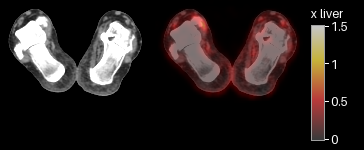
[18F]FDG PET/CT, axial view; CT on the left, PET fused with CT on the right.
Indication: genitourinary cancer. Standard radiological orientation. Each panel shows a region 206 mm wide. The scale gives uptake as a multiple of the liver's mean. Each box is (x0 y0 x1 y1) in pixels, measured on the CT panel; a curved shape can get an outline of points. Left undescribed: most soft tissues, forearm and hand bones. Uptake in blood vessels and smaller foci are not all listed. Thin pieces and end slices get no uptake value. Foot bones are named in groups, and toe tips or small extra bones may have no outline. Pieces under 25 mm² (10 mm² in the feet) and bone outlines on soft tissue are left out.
Ankle or foot level.
Structures:
- Right fibula: (15 43 24 58)
- Right tibia: (36 17 46 26)
- Left tarsal bones: (90 22 132 84); mean uptake 0.1 times the liver's
- Right tarsal bones: (16 21 64 81); mean uptake 0.1 times the liver's